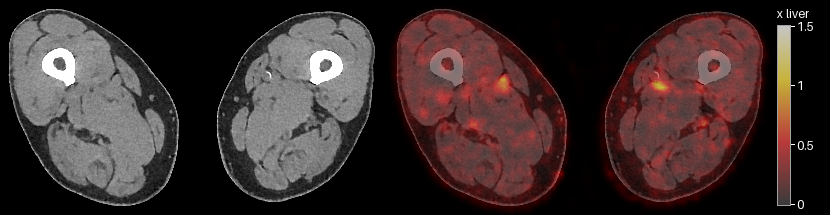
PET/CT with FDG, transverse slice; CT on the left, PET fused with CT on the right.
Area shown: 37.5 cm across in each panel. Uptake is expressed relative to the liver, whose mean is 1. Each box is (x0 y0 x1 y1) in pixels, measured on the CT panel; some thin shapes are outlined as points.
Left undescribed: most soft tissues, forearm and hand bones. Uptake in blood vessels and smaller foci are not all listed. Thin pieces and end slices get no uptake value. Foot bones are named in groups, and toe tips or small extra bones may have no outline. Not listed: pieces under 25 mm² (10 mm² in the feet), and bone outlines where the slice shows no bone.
Thighs.
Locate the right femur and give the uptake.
At (42 46 75 85); about 0.2 x liver.
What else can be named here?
Left femur: (311 49 343 83); about 0.2 x liver